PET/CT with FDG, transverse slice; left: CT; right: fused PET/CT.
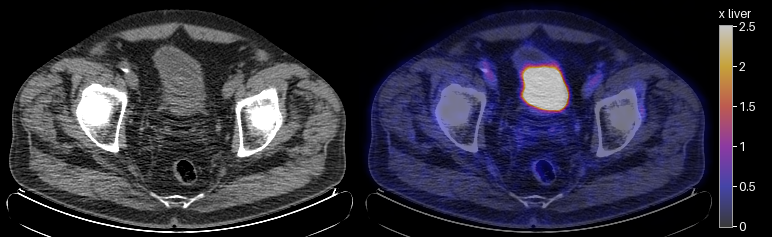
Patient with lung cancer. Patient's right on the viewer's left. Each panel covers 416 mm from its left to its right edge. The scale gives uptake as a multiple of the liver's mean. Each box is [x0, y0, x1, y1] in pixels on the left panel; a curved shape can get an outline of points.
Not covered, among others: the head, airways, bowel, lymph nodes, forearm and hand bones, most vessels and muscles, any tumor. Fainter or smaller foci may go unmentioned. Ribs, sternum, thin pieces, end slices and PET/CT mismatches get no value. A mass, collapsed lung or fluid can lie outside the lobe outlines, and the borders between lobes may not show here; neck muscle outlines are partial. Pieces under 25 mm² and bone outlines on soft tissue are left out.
Pelvic level.
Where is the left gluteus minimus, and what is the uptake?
At [271, 91, 304, 149]; mean uptake 0.2 times the liver's.
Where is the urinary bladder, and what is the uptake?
At [154, 47, 205, 111]; peak above 2.5 times the liver's mean, the top of the scale.
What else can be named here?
Right ilium and acetabulum: [76, 84, 126, 151]; mean uptake 0.2 times the liver's
Right gluteus medius: [24, 98, 62, 152]; mean uptake 0.2 times the liver's
Right gluteus minimus: outline 58,88 63,93 69,112 85,134 88,140 86,143 75,140 59,123 52,104 52,96; mean uptake 0.3 times the liver's
Sacrum: [152, 194, 203, 206]
Right iliopsoas: [67, 60, 122, 89]; mean uptake 0.3 times the liver's
Right external iliac or femoral artery: [119, 63, 129, 72]
Left ilium and acetabulum: [236, 88, 281, 156]; mean uptake 0.1 times the liver's
Right gluteus maximus: [33, 156, 151, 209]; mean uptake 0.2 times the liver's
Left iliopsoas: [237, 65, 293, 97]; mean uptake 0.2 times the liver's
Left gluteus maximus: [202, 157, 322, 209]; mean uptake 0.2 times the liver's
Left external iliac or femoral vein: [222, 81, 235, 97]
Left gluteus medius: [287, 97, 333, 158]; mean uptake 0.2 times the liver's
Right external iliac vein: [125, 72, 137, 88]
Left external iliac or femoral artery: [234, 75, 243, 86]
On PET there is increased uptake at [164, 67, 208, 109], in or next to the urinary bladder (peak above 2.5 times the liver's mean, the top of the scale).